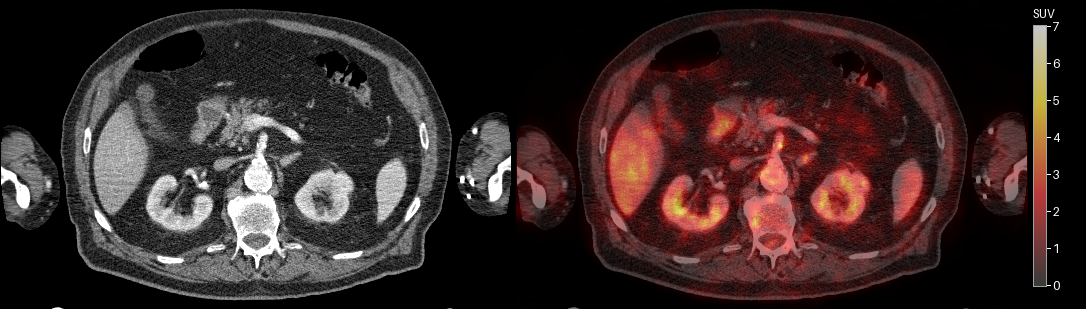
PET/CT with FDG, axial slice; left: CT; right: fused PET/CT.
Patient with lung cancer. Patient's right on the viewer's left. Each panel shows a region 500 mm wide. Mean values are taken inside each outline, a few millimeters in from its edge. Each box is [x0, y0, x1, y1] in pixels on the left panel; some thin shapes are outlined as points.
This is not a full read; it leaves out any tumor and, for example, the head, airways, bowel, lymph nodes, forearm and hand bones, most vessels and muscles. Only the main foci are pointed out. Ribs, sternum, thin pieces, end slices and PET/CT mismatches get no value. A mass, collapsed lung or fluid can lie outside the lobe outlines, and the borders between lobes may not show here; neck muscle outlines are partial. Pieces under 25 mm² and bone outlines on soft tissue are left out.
The slice passes through the abdomen.
Left adrenal gland: [280, 151, 300, 165]. Gallbladder, [137, 85, 162, 131], SUVmean 1.1. The left kidney is at [295, 169, 353, 222], SUVmean 3.1. Right kidney, [146, 176, 213, 230], SUVmean 3.2. Liver, [94, 103, 148, 213], SUVmean 2.9. Pancreas [221, 99, 267, 144]: SUVmean 1.5. The spleen is at [375, 159, 405, 222], SUVmean 1.9. The aorta is at [244, 163, 271, 190], SUVmean 2.9. Inferior vena cava: [214, 157, 233, 170]. The portal and splenic vein is at outline 251,114 270,117 280,125 288,126 297,132 300,141 289,138 274,125 260,125 249,130 244,120. The left deep back muscles are at [263, 251, 333, 281], SUVmean 0.8. The right deep back muscles are at [184, 256, 251, 279], SUVmean 0.9. The left humerus is at [488, 158, 510, 201], SUVmean 0.9. The right humerus is at [2, 168, 29, 208], SUVmean 0.8. Vertebra [230, 199, 283, 267]: SUVmean 2.4. Right ribs: [83, 128, 90, 151] and [95, 209, 108, 228] and [157, 256, 180, 262]. The left ribs are at [420, 123, 427, 147] and [406, 197, 419, 219] and [334, 251, 362, 258].